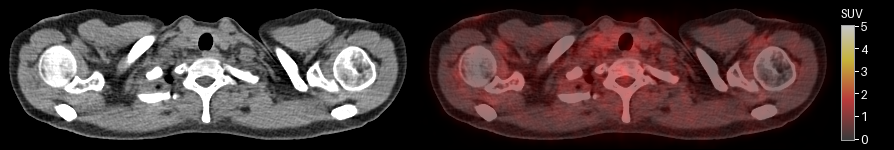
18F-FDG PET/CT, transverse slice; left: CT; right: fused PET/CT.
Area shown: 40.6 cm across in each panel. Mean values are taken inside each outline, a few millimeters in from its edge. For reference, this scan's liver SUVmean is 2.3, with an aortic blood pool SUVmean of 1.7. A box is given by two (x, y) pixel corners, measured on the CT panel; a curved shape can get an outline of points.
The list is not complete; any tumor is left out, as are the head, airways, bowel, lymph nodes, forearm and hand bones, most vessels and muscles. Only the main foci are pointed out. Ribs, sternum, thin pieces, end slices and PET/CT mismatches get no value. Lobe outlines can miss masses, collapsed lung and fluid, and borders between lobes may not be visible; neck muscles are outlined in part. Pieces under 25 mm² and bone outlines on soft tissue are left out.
Level of the thoracic inlet.
Anatomy and uptake:
Left thyroid lobe: (207, 28)-(224, 44)
Right thyroid lobe: (190, 28)-(206, 46)
Left deep back muscles: (212, 88)-(239, 115); SUVmean about 0.8
Right deep back muscles: (172, 91)-(201, 115); SUVmean about 0.8
Left clavicle: outline (277, 48) (292, 60) (308, 89) (300, 90) (295, 86) (276, 52)
Right clavicle: (127, 35)-(154, 63)
Left humerus: (333, 46)-(375, 91); SUVmean about 0.4
Right humerus: (39, 46)-(76, 87); SUVmean about 0.4
Left scapula: (307, 63)-(341, 91) and (332, 105)-(356, 119); SUVmean about 0.7
Right scapula: (63, 71)-(103, 93) and (55, 104)-(75, 120); SUVmean about 0.9
Vertebra: outline (197, 61) (219, 65) (222, 74) (236, 82) (222, 84) (211, 93) (208, 121) (202, 118) (205, 109) (202, 96) (183, 84) (189, 67); SUVmean about 1.1
Right ribs: (175, 65)-(187, 72) and (146, 67)-(162, 80) and (140, 92)-(169, 101)
Left rib: (226, 67)-(257, 81)